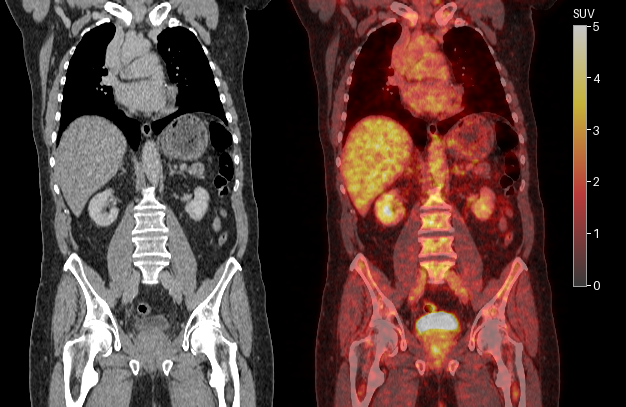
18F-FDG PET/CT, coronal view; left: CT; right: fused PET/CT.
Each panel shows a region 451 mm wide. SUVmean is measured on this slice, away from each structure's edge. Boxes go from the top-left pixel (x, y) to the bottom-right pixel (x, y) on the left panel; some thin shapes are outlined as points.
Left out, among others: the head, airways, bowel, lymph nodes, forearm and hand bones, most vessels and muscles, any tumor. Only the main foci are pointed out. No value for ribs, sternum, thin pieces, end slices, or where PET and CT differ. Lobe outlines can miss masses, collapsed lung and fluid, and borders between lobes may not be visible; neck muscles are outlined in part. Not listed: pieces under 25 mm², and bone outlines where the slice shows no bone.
The plane lies in the middle of the trunk.
Left adrenal gland at (168, 165) to (183, 175). The right adrenal gland is at (118, 163) to (125, 175). Urinary bladder (135, 315) to (168, 333): peak above SUV 5, the top of the scale. The left kidney is at (185, 188) to (208, 220), SUVmean 2.6. Right kidney, (88, 189) to (117, 226), SUVmean 3.2. Liver (54, 116) to (125, 215): SUVmean 3.0. Left lower lobe outline (206, 84) (214, 84) (226, 123) (214, 113) (196, 110) (195, 112) (180, 113) (173, 117) (171, 121) (168, 121) (160, 129) (160, 132) (154, 132) (152, 124) (156, 120) (170, 116) (178, 110) (179, 105) (176, 99) (184, 98) (190, 92): SUVmean 0.6. The right lower lobe is at outline (67, 94) (83, 94) (90, 98) (99, 99) (104, 103) (113, 101) (113, 106) (117, 111) (121, 111) (126, 118) (135, 120) (139, 126) (139, 140) (135, 149) (131, 147) (121, 128) (115, 125) (108, 117) (97, 115) (96, 113) (78, 115) (62, 129) (58, 138) (63, 96), SUVmean 0.6. The right middle lobe is at (63, 79) to (113, 102), SUVmean 0.7. Left upper lobe, (157, 26) to (214, 98), SUVmean 0.6. The right upper lobe is at (65, 23) to (114, 83), SUVmean 0.5. Pancreas (187, 163) to (203, 177): SUVmean 1.4. Stomach (161, 114) to (207, 160): SUVmean 1.5. Left thyroid lobe at (136, 4) to (144, 18). The myocardium is at (161, 88) to (174, 112). The left atrium is at (118, 79) to (164, 112), SUVmean 2.2. Aorta (142, 139) to (160, 183) and (121, 39) to (149, 61): SUVmean 2.4. Left iliac vein (159, 270) to (181, 303): SUVmean 2.4. Right iliac vein (123, 270) to (139, 301): SUVmean 2.2. Portal and splenic vein at (180, 163) to (186, 170). Pulmonary artery, (122, 54) to (156, 78), SUVmean 2.2. Left gluteus medius (231, 272) to (249, 333): SUVmean 1.1. The right gluteus medius is at (51, 272) to (75, 344), SUVmean 1.1. Left gluteus minimus (220, 287) to (233, 335): SUVmean 1.1. Right gluteus minimus outline (76, 281) (85, 294) (86, 310) (80, 327) (69, 337) (79, 312) (79, 293): SUVmean 1.2. Left iliopsoas, outline (168, 210) (171, 210) (190, 249) (194, 266) (195, 289) (200, 286) (203, 279) (209, 278) (214, 273) (215, 268) (220, 263) (224, 263) (223, 271) (217, 284) (193, 307) (187, 303) (185, 294) (173, 277) (171, 267) (172, 253) (168, 247) (170, 229) (166, 222), SUVmean 1.2. Right iliopsoas, (85, 206) to (133, 303), SUVmean 1.1. Left ilium and acetabulum outline (229, 257) (235, 259) (240, 269) (236, 269) (233, 272) (219, 298) (217, 309) (219, 327) (218, 329) (203, 327) (191, 337) (189, 335) (188, 350) (184, 350) (182, 343) (187, 321) (192, 311) (222, 278): SUVmean 1.6. The left inferior pubic (ischiopubic) ramus is at (162, 358) to (172, 374), SUVmean 1.9. Left acetabulum at (191, 345) to (193, 352). Right ilium and acetabulum outline (71, 253) (78, 255) (85, 277) (109, 308) (117, 330) (120, 345) (118, 350) (114, 350) (113, 337) (110, 338) (101, 329) (84, 325) (87, 314) (86, 294) (73, 272) (68, 267) (63, 269): SUVmean 1.5. Right inferior pubic (ischiopubic) ramus (129, 360) to (138, 374): SUVmean 1.7. The right acetabulum is at (109, 347) to (111, 352). Left clavicle (150, 2) to (169, 23): SUVmean 1.8. The right clavicle is at (105, 2) to (130, 23), SUVmean 1.0. Left femur, (191, 326) to (238, 406), SUVmean 1.1. Right femur, (63, 324) to (111, 406), SUVmean 1.0. Vertebrae (parts of four levels), (134, 188) to (160, 207) and (132, 212) to (167, 232) and (132, 236) to (168, 256) and (134, 261) to (167, 282), SUVmean 2.9. Right ribs: (96, 19) to (108, 25) and (81, 28) to (88, 35) and (70, 47) to (74, 53) and (63, 62) to (67, 68) and (60, 77) to (64, 83) and (58, 94) to (62, 100) and (55, 113) to (59, 119) and (52, 133) to (55, 142) and (49, 158) to (53, 166) and (54, 186) to (58, 194) and (65, 208) to (67, 211). The left ribs are at (168, 19) to (180, 25) and (189, 28) to (196, 35) and (203, 47) to (207, 53) and (209, 62) to (214, 68) and (215, 77) to (219, 85) and (220, 94) to (224, 102) and (226, 113) to (231, 121) and (233, 135) to (236, 142) and (234, 156) to (237, 164) and (234, 180) to (237, 190).
Increased uptake in or close to the right kidney lies at (97, 206) to (104, 215); peak above SUV 5, the top of the scale.